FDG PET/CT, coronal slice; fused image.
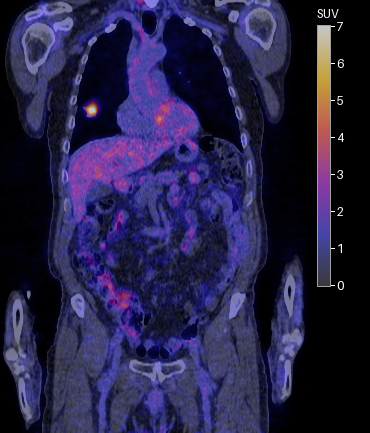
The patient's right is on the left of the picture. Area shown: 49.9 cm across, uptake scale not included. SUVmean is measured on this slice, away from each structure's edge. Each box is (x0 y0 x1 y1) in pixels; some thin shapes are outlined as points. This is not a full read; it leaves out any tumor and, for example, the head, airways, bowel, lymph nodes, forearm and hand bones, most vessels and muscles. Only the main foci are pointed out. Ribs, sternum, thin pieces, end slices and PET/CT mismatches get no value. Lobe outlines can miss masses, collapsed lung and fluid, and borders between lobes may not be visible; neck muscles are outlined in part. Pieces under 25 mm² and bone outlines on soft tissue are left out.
The plane lies in the front part of the trunk.
Outlined structures:
- Gallbladder: (86 180 111 200); SUVmean 1.0, below the liver
- Liver: (68 135 172 222); SUVmean 2.4
- Left lower lobe: (214 129 241 149)
- Right lower lobe: (69 127 116 153); SUVmean 0.3, well below the liver
- Right middle lobe: (75 97 123 130); SUVmean 0.4, well below the liver
- Left upper lobe: (163 17 237 130); SUVmean 0.4, well below the liver
- Right upper lobe: (77 21 130 100); SUVmean 0.4, well below the liver
- Pancreas: outline 164,171 181,171 182,173 177,178 177,181 155,186 143,205 135,201 136,191 144,182 157,172; SUVmean 1.3, below the liver
- Stomach: (173 141 198 162) and (115 176 132 190); SUVmean 1.4, below the liver
- Myocardium: outline 168,101 182,101 194,109 199,116 199,123 201,124 196,134 185,138 171,138 170,136 164,136 155,128 152,118 160,120 173,133 189,133 195,126 195,120 191,112 181,106 164,111 162,105; SUVmean 2.1, similar to the liver
- Right atrium: (116 96 143 134); SUVmean 1.4, below the liver
- Left ventricle: (154 107 194 132); SUVmean 2.0, below the liver
- Right ventricle: (143 118 163 138); SUVmean 1.4, below the liver
- Aorta: (129 45 165 111); SUVmean 1.6, below the liver
- Left external iliac or femoral artery: (192 337 199 346)
- Right external iliac or femoral artery: (110 334 121 348)
- Right common iliac artery: (146 276 150 278)
- Left external iliac or femoral vein: (190 343 201 372); SUVmean 1.0, below the liver
- Right external iliac or femoral vein: (112 345 121 372); SUVmean 1.1, below the liver
- Portal and splenic vein: (151 187 160 194)
- Pulmonary artery: (150 71 168 98); SUVmean 1.6, below the liver
- Left gluteus minimus: (238 307 241 312)
- Left iliopsoas: (204 302 229 378); SUVmean 0.6
- Right iliopsoas: (83 311 109 376); SUVmean 0.7
- Left pubic bone: (157 360 184 381); SUVmean 0.7
- Left ilium: (230 292 243 318); SUVmean 1.0
- Right pubic bone: (129 360 156 380); SUVmean 0.6
- Right ilium: (71 294 83 316); SUVmean 1.0
- Left clavicle: (215 0 252 6)
- Right clavicle: (42 2 70 16); SUVmean 0.6
- Left humerus: (245 7 274 50); SUVmean 0.6
- Right humerus: (22 21 54 74); SUVmean 0.5
- Left scapula: (253 0 269 6) and (229 9 237 21); SUVmean 0.9
- Right scapula: (52 15 72 31) and (26 7 43 21); SUVmean 1.2
- Vertebra: (144 0 157 5)
- Right ribs: (105 24 115 33) and (88 37 95 46) and (82 56 87 63) and (76 75 81 83) and (70 96 76 104) and (68 116 74 128) and (63 141 68 153) and (62 169 67 183) and (63 197 67 203)
- Left ribs: (183 19 194 25) and (202 30 210 36) and (213 47 219 55) and (222 67 228 76) and (228 88 234 96) and (235 107 241 119) and (240 133 246 147) and (247 161 250 175) and (247 193 251 203)
Focal uptake in the right lung field, in or next to the right middle lobe, at (85 101 97 115): peak above SUV 7, the top of the scale.